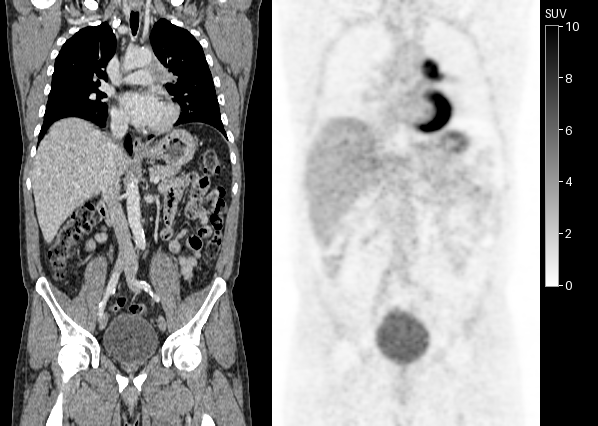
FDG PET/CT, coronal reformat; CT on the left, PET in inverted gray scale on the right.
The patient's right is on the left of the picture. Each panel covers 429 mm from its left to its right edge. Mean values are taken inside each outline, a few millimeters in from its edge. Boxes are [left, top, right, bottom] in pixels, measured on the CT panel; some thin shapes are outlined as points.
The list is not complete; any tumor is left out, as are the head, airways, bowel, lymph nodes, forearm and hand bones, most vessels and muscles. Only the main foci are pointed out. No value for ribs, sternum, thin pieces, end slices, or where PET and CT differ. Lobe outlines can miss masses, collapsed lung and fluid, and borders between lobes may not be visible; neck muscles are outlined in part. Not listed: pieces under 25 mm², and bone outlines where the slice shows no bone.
The plane lies in the middle of the trunk.
The bladder is at [103, 321, 157, 363], SUV up to 6.6 here. The liver is at [31, 118, 107, 241] and [115, 148, 127, 174], mean SUV 2.9. Lower lobe of the left lung outline 214,105 218,105 219,119 225,136 218,128 199,121 175,125 178,118 187,118 192,114 199,113 206,107 213,107: mean SUV 0.5. The lower lobe of the right lung is at outline 63,109 83,111 84,113 102,113 106,111 107,115 102,127 81,117 61,117 53,121 38,140 44,114 62,111 and [124, 135, 130, 151], mean SUV 1.2. Middle lobe of the right lung [45, 88, 106, 113]: mean SUV 1.0. The upper lobe of the left lung is at [150, 19, 217, 117], mean SUV 0.8. Upper lobe of the right lung [49, 23, 114, 93]: mean SUV 0.6. Pancreas [149, 165, 180, 179]: mean SUV 2.5. Stomach with its contents, [142, 129, 194, 164], mean SUV 3.4. Right lobe of the thyroid at [123, 0, 129, 16]. The heart muscle is at [149, 99, 178, 130], above the display maximum of SUV 10. Left atrium, [120, 92, 160, 125], mean SUV 2.8. Right atrium [112, 107, 126, 125]: mean SUV 2.5. The left ventricle is at [150, 105, 166, 125]. Aorta, [125, 176, 144, 249] and [124, 49, 150, 68], mean SUV 2.1. Left iliac artery: outline 136,280 146,281 150,287 150,290 158,295 158,301 156,301 144,288 138,286 135,282. Right iliac artery: outline 117,274 114,292 107,298 102,310 102,316 98,318 98,304 103,299 106,287 112,280 112,276 116,276. Left iliac vein [124, 263, 139, 292] and [157, 315, 165, 331]: mean SUV 1.9. The right common iliac vein is at outline 118,259 122,259 128,264 123,267 119,273 112,275 111,280 108,282 110,276 112,275 112,270 114,269 115,263, mean SUV 2.2. The right iliac vein is at [98, 313, 107, 327]. The IVC is at [101, 118, 134, 258], mean SUV 2.2. Portal or splenic vein: [152, 176, 158, 183]. Pulmonary artery [122, 68, 160, 83]: mean SUV 2.4. Left gluteus medius [215, 297, 232, 348]: mean SUV 0.8. The right gluteus medius is at [27, 298, 44, 356], mean SUV 0.9. The left gluteus minimus is at [205, 304, 219, 354], mean SUV 1.1. The right gluteus minimus is at [41, 298, 56, 348], mean SUV 1.0. Left iliopsoas muscle, [150, 253, 211, 329] and [194, 360, 210, 393], mean SUV 0.8. Right iliopsoas muscle [51, 257, 106, 329]: mean SUV 0.8. The left iliac bone and acetabulum are at outline 216,278 221,278 224,281 224,290 214,300 210,311 207,313 207,318 200,328 197,344 183,344 177,350 175,348 170,353 170,365 166,367 161,361 162,345 168,336 178,328 186,325 205,303, mean SUV 1.3. Left pubis [133, 373, 146, 391]: mean SUV 1.6. Right iliac bone and acetabulum, outline 41,276 47,281 48,288 62,311 95,338 99,347 99,363 97,367 93,367 91,363 92,355 85,348 84,350 79,346 65,348 61,344 62,334 53,312 45,298 35,288 35,283, mean SUV 1.3. The right pubis is at [117, 373, 127, 391], mean SUV 1.4. The left clavicle is at [172, 0, 182, 5]. Right clavicle [84, 0, 97, 10]: mean SUV 0.8. Left femur, [173, 343, 200, 371] and [201, 413, 214, 425], mean SUV 0.6. Right femur, [58, 343, 88, 384] and [46, 392, 61, 425], mean SUV 0.6. The left humerus is at [220, 0, 224, 1]. The right humerus is at [31, 0, 54, 8], mean SUV 0.7. Right ribs at [89, 21, 99, 25] and [70, 28, 78, 33] and [57, 38, 64, 44] and [51, 51, 57, 57] and [47, 66, 52, 76] and [44, 84, 50, 95] and [38, 105, 44, 115] and [34, 126, 39, 134] and [31, 146, 34, 155] and [26, 178, 29, 189]. Left ribs at [171, 21, 181, 25] and [190, 30, 198, 35] and [200, 39, 207, 46] and [206, 56, 211, 65] and [214, 77, 219, 85] and [218, 96, 222, 104] and [220, 114, 226, 125] and [226, 131, 232, 142] and [231, 152, 235, 162] and [233, 182, 236, 192].
On PET there is increased uptake at [106, 313, 155, 363], in or next to the bladder (SUV up to 6.6 here).
Focal uptake in the chest, left of the midline, next to the upper lobe of the left lung and the pulmonary artery, at [148, 58, 172, 82]: peak above the display maximum of SUV 10.